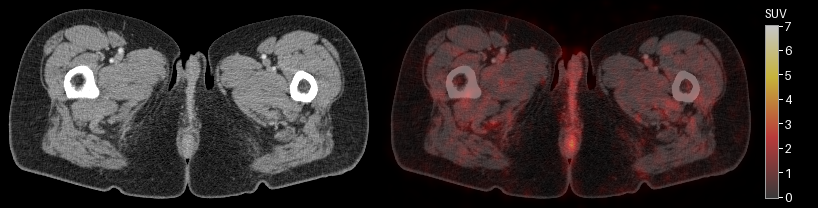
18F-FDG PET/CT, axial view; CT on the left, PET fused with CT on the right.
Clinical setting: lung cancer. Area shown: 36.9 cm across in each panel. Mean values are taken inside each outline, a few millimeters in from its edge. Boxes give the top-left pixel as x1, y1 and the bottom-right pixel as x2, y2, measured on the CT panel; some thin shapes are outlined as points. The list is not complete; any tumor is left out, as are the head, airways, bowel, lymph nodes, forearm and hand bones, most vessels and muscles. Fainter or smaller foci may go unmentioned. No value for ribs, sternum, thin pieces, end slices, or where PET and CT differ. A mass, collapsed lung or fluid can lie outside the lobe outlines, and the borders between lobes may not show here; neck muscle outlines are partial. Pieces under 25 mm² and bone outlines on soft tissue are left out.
Level of the upper thighs, below the pelvic bones.
[{"structure": "left gluteus maximus", "location": "x1=261 y1=117 x2=329 y2=169", "uptake": "mean SUV 0.5"}, {"structure": "right gluteus maximus", "location": "x1=50 y1=111 x2=121 y2=166", "uptake": "mean SUV 0.5"}, {"structure": "left femur", "location": "x1=290 y1=70 x2=317 y2=101", "uptake": "mean SUV 0.6"}, {"structure": "right femur", "location": "x1=64 y1=65 x2=98 y2=98", "uptake": "mean SUV 0.7"}]